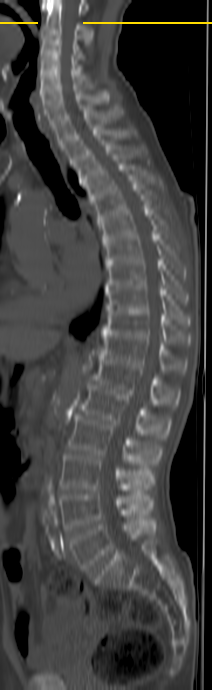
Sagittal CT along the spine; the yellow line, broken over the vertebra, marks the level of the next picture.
The line runs through the body of C2.
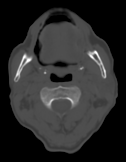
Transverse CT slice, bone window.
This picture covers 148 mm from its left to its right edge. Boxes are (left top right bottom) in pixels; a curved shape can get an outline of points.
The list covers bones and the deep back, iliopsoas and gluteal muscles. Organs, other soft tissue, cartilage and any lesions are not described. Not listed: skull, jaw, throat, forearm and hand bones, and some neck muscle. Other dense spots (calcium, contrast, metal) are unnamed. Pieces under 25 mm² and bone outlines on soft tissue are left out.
C2 vertebra at (40 86 80 108).